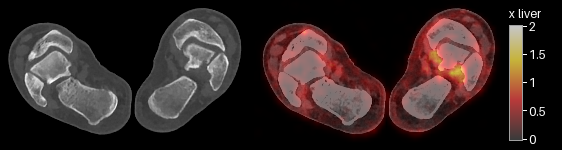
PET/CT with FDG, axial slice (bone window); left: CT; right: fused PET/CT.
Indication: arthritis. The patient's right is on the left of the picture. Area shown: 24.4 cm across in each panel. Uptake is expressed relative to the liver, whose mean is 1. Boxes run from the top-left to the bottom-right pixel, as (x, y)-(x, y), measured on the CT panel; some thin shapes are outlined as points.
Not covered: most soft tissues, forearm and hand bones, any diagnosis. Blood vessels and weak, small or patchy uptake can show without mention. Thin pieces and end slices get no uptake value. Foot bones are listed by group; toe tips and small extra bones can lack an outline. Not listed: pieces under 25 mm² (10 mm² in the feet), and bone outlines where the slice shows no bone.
Ankle or foot level.
Anatomy and uptake:
- Left fibula: (205, 52)-(229, 89); about 0.2 x liver
- Right fibula: (24, 70)-(46, 105); about 0.2 x liver
- Left tibia: (173, 18)-(224, 51); about 0.2 x liver
- Right tibia: (27, 29)-(72, 65); about 0.2 x liver
- Left tarsal bones: outline (192, 40) (209, 44) (220, 53) (206, 66) (192, 72) (197, 88) (178, 117) (159, 116) (150, 108) (150, 97) (156, 89) (186, 73) (186, 60) (181, 50); about 0.1 x liver away from the focus
- Right tarsal bones: (27, 49)-(117, 125); about 0.1 x liver
There is a focus of increased uptake in the left ankle or foot, next to the left tarsal bones (up to 1.4 x liver), at (193, 64)-(211, 83). There is a focus of increased uptake at the edge of the left tarsal bones (up to 1.2 x liver), at (174, 50)-(190, 77). Blood vessels and other physiologic uptake can look like this, as can disease.